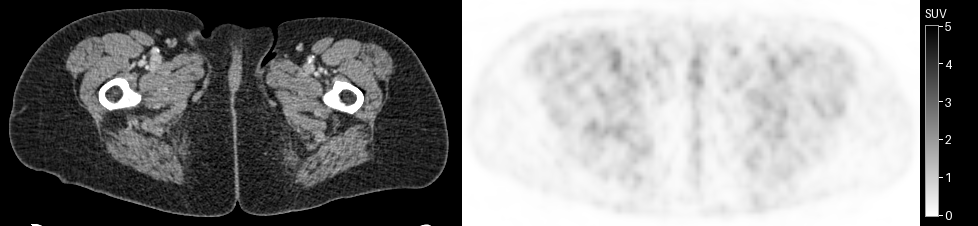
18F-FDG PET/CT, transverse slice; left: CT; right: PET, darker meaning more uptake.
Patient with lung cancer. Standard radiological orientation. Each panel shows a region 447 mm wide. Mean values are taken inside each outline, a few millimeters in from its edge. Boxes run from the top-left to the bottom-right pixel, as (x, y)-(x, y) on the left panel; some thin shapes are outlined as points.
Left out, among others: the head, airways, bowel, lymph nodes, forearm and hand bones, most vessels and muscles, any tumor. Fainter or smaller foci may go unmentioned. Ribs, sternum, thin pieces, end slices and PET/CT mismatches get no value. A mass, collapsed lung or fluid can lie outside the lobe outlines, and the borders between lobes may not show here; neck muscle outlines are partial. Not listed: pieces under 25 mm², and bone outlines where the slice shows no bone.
Level of the upper thighs, below the pelvic bones.
Structures:
Left gluteus maximus: (302, 128)-(366, 182); SUVmean about 0.6
Right gluteus maximus: (103, 128)-(179, 179); SUVmean about 0.6
Left femur: (324, 81)-(363, 112); SUVmean about 0.7
Right femur: (99, 78)-(139, 109); SUVmean about 0.7